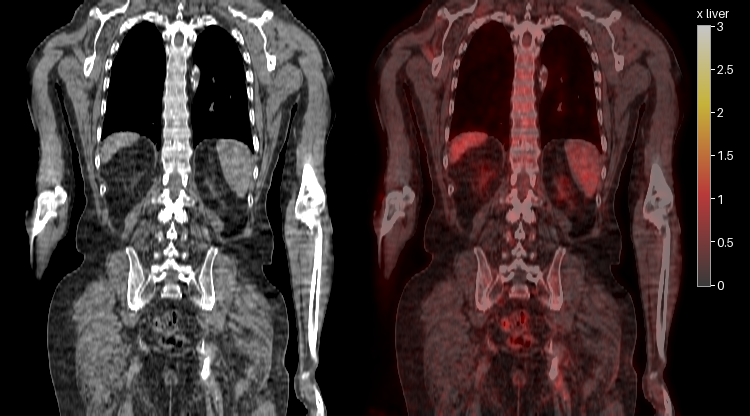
FDG PET/CT, coronal slice; CT on the left, PET fused with CT on the right.
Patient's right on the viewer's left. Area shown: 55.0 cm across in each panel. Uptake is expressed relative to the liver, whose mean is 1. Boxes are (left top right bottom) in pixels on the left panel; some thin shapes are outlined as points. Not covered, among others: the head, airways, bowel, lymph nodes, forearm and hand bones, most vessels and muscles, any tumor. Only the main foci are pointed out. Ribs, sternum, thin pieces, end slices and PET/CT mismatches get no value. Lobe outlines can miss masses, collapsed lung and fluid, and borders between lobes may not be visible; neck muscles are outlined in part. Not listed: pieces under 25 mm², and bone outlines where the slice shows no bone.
The plane lies in the back part of the trunk.
The right kidney is at (133 178 136 180). The liver is at (101 131 138 162), mean uptake on this slice 1.0 times the whole liver's mean. Left lower lobe, (192 25 252 149), mean uptake 0.2 times the liver's. Right lower lobe, (102 47 164 146), mean uptake 0.2 times the liver's. Right upper lobe, (111 22 162 74), mean uptake 0.3 times the liver's. Spleen, (216 141 251 196), mean uptake 0.7 times the liver's. Aorta: (191 69 201 93). Left deep back muscles, (180 222 207 252) and (183 0 203 21), mean uptake 0.3 times the liver's. Right deep back muscles (136 219 161 262) and (156 0 177 21): mean uptake 0.3 times the liver's. Left gluteus maximus, (236 285 271 365) and (238 382 249 396), mean uptake 0.2 times the liver's. Right gluteus maximus, (73 278 125 415), mean uptake 0.2 times the liver's. The left gluteus medius is at (214 253 239 309), mean uptake 0.2 times the liver's. Right gluteus medius (106 250 128 296): mean uptake 0.3 times the liver's. Left ilium, (199 247 217 309), mean uptake 0.5 times the liver's. The left ischium is at (198 341 209 381). Right ilium (126 247 143 309): mean uptake 0.4 times the liver's. Sacrum (179 272 202 306) and outline 151,272 155,278 158,278 162,272 165,272 165,274 164,277 160,278 160,281 154,282 148,302 144,302 143,306 139,306 139,291 146,284 and (161 285 181 296): mean uptake 0.4 times the liver's. The left humerus is at (295 163 324 218), mean uptake 0.2 times the liver's. Right humerus: (51 185 65 212). The left scapula is at outline 232,9 234,13 242,13 247,19 260,19 263,13 271,13 270,21 266,21 262,25 262,33 265,34 266,52 270,56 274,56 275,59 272,71 268,71 267,68 263,34 260,33 257,25 253,24 252,21 245,21 240,15 233,15. Right scapula at outline 126,3 124,12 116,12 115,15 111,15 104,22 95,43 101,22 99,18 90,15 92,9 99,9 99,12 103,16 107,16 108,13 113,13 114,9 121,9 and (84 47 94 77). The vertebrae (parts of 16 levels) are at (178 3 182 8) and (177 13 182 21) and (161 16 198 33) and (169 31 188 52) and (167 50 186 68) and (166 69 185 83) and (165 84 185 99) and (164 100 188 115) and (164 116 188 130) and (162 134 190 149) and (162 150 190 168) and (163 169 190 187) and (152 191 189 221) and (158 210 162 221) and (184 210 187 221) and (166 222 177 237) and (164 241 177 255) and (155 260 188 271), mean uptake 0.7 times the liver's. Right ribs at (145 13 159 21) and (120 19 135 33) and (162 31 168 40) and (111 44 117 52) and (166 47 168 52) and (106 59 110 71) and (103 78 108 90) and (101 100 105 115) and (98 128 100 140) and (95 156 98 168) and (100 185 105 193). Left ribs: (202 16 215 24) and (233 31 243 43) and (189 31 196 43) and (244 53 249 62) and (246 72 252 80) and (247 88 252 99) and (250 109 254 124) and (253 138 257 149) and (254 166 257 177) and (249 194 252 205).